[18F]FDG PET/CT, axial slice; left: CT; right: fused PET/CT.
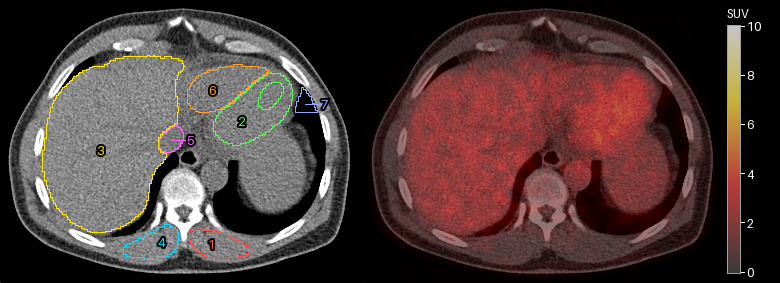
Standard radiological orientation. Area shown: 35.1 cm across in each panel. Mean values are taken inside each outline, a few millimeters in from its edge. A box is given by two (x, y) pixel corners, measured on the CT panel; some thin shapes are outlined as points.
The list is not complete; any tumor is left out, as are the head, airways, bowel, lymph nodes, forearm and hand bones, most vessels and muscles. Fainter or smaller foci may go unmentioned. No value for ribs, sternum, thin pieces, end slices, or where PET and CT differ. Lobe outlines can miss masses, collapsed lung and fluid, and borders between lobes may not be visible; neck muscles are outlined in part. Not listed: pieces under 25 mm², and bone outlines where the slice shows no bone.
Level of the lung bases and upper abdomen.
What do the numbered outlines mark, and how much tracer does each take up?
1: left deep back muscles, SUVmean about 0.8
2: myocardium, SUVmean about 3.5
3: liver, SUVmean about 2.4
4: right deep back muscles, SUVmean about 0.7
5: inferior vena cava, SUVmean about 2.3
6: right ventricle, SUVmean about 2.2
7: left upper lobe
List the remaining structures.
Left lower lobe: outline (296, 113) (319, 115) (325, 144) (323, 171) (311, 205) (299, 219) (279, 231) (250, 234) (229, 228) (216, 214) (213, 196) (229, 180) (230, 161) (235, 163) (235, 199) (247, 212) (261, 217) (280, 217) (288, 213) (299, 206) (312, 189) (318, 171) (318, 155) (313, 149) (310, 130); SUVmean about 0.8
Right lower lobe: outline (172, 155) (177, 156) (177, 163) (160, 180) (148, 219) (128, 234) (116, 234) (143, 219) (152, 200) (152, 184) (156, 172)
Right middle lobe: (75, 58)-(92, 72)
Spleen: (239, 135)-(305, 209); SUVmean about 1.9
Left ventricle: (259, 83)-(282, 108)
Aorta: (201, 160)-(228, 189); SUVmean about 2.3
Vertebrae (parts of two levels): (166, 178)-(203, 219) and (169, 218)-(200, 240)
Right ribs: (50, 66)-(72, 95) and (35, 129)-(43, 152) and (36, 178)-(48, 206) and (152, 204)-(162, 226) and (69, 229)-(103, 245)
Left ribs: (283, 58)-(308, 85) and (320, 113)-(329, 139) and (320, 169)-(329, 195) and (205, 206)-(222, 228) and (267, 220)-(303, 242)